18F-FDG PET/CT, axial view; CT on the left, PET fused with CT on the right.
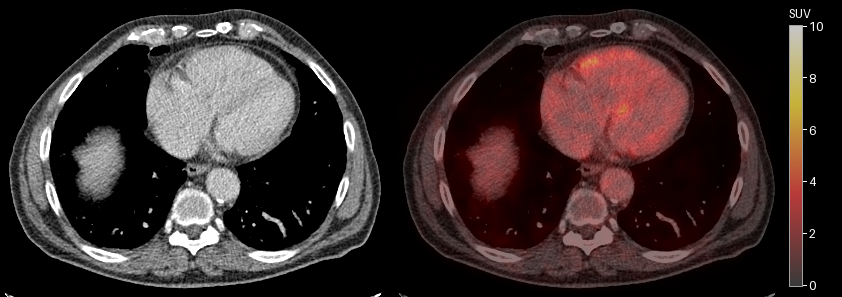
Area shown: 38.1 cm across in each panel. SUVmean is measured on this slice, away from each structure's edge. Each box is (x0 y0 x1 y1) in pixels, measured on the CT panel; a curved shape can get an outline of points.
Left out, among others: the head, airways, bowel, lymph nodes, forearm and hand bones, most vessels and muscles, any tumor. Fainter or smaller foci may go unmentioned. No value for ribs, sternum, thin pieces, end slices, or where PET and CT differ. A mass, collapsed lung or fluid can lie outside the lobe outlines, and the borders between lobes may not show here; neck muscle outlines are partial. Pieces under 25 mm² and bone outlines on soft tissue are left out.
Lower chest and upper abdomen.
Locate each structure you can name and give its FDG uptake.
Liver: (81 139 116 184). Left lower lobe, (225 129 345 250), SUVmean about 0.6. The right lower lobe is at (51 108 185 249), SUVmean about 0.7. The right middle lobe is at (63 45 148 127) and (151 46 168 55), SUVmean about 0.3. The left upper lobe is at (285 54 342 132), SUVmean about 0.4. Myocardium outline 274,73 288,80 294,88 296,107 293,116 270,148 257,155 240,155 234,148 259,142 280,121 288,108 288,89 279,82 255,85 228,111 219,130 215,128 212,114 223,94 235,83 249,76: SUVmean about 2.6. Left atrium: (217 133 231 148). The right atrium is at (146 77 210 155), SUVmean about 2.0. Left ventricle (218 83 288 147): SUVmean about 2.2. The right ventricle is at (177 46 273 115), SUVmean about 2.7. Aorta (206 168 239 201): SUVmean about 1.9. The inferior vena cava is at (161 143 197 158). Left deep back muscles, (198 248 248 270), SUVmean about 0.8. Right deep back muscles, (137 248 187 270), SUVmean about 0.7. Vertebrae (parts of two levels) at (185 220 204 224) and (202 228 216 235) and (169 233 184 241) and (171 234 217 253). Right ribs at (60 74 80 102) and (40 128 50 159) and (46 183 59 215) and (166 220 171 231) and (83 246 127 261). Left ribs: (311 63 334 93) and (345 122 353 150) and (335 179 347 207) and (216 219 222 229) and (249 251 294 261).